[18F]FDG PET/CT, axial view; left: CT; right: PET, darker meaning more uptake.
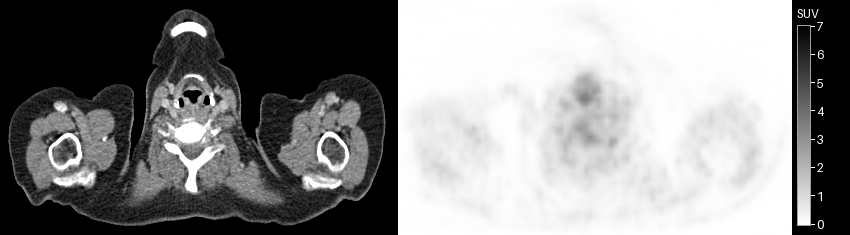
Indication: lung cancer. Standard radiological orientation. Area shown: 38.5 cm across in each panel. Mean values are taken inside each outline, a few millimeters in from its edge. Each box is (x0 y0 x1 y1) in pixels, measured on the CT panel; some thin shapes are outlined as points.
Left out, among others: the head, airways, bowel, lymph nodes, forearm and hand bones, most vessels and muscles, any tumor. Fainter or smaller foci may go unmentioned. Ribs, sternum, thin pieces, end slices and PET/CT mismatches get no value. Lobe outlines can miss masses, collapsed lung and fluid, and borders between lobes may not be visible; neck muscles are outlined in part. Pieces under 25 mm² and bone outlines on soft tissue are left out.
Level of the lower cervical spine.
| Structure | Location | Uptake |
|---|---|---|
| left deep back muscles (part) | (200 161 223 185) | SUVmean about 0.8 |
| right deep back muscles (part) | (157 158 183 181) | SUVmean about 0.8 |
| left clavicle | (305 176 309 185) | - |
| right clavicle | (87 173 92 181) | - |
| left humerus | (317 131 348 171) | SUVmean about 0.3 |
| right humerus | (49 133 81 170) | SUVmean about 0.5 |
| left scapula | (310 171 339 187) | SUVmean about 0.4 |
| right scapula | (55 167 88 185) | SUVmean about 0.3 |
| cervical vertebrae (parts of two levels) | (169 122 209 141) and (210 129 219 135) and (160 130 169 135) and outline 167,142 174,144 190,161 199,158 207,147 217,144 223,146 194,173 196,191 186,188 189,167 177,152 166,148 164,144 | SUVmean about 2.1 |
There is a focus of increased uptake at the level of the lower neck, near the midline, in front of the spine (peak SUV 3.6 in this picture), at (181 92 192 103).